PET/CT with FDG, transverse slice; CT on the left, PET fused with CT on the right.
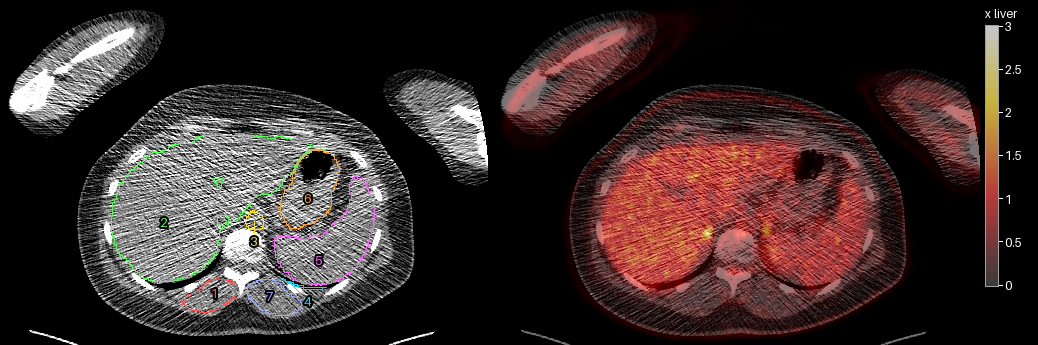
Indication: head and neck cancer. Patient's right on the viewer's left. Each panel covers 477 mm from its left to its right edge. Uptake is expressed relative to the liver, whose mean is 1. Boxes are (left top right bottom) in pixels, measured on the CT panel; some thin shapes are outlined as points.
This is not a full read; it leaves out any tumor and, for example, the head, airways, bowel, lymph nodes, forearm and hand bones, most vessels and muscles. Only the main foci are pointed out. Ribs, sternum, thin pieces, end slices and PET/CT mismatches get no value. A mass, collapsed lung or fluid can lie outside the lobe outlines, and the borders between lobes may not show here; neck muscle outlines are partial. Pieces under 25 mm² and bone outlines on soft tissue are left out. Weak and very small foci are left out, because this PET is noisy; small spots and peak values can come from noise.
Lower chest and upper abdomen.
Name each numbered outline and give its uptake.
1: right deep back muscles, mean uptake 0.2 times the liver's
2: liver, here 1.1 times the whole liver's mean
3: aorta, mean uptake 0.8 times the liver's
4: left lower lobe
5: spleen, mean uptake 0.9 times the liver's
6: stomach, mean uptake 0.4 times the liver's
7: left deep back muscles, mean uptake 0.3 times the liver's
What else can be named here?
Right lower lobe: outline 217,258 214,266 204,277 174,289 163,289 159,286 193,278 204,272
Inferior vena cava: (218 216 227 224)
Portal and splenic vein: (215 179 222 183)
Left humerus: (478 145 485 157)
Right humerus: (29 105 39 110)
Vertebrae (parts of two levels): (224 229 259 253) and (225 267 233 272) and (225 273 257 293)
Right ribs: (130 148 145 161) and (110 180 117 192) and (104 222 111 242) and (131 273 153 290) and (184 283 195 290)
Left ribs: (350 151 365 166) and (373 186 380 199) and (372 229 379 250) and (328 278 349 294) and (288 285 301 292)